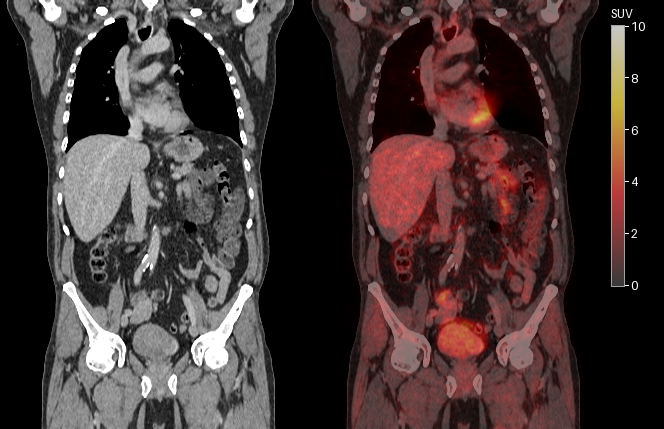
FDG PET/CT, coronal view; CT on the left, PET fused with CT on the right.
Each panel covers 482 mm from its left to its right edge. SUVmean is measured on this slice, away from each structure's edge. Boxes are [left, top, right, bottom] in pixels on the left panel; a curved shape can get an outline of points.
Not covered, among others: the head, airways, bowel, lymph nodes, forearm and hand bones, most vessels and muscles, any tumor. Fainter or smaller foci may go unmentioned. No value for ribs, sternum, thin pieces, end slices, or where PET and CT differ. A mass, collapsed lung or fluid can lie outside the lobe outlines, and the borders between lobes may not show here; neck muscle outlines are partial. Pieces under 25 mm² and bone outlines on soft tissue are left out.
The plane lies in the middle of the trunk.
Anatomy and uptake:
Urinary bladder: [142, 337, 176, 357]; peak SUV 4.9 in this picture
Liver: [63, 135, 149, 241]; SUVmean about 2.7
Left lower lobe: [197, 114, 240, 143] and [182, 131, 191, 134]; SUVmean about 0.1
Right lower lobe: [65, 112, 128, 149]; SUVmean about 0.4
Right middle lobe: [68, 88, 121, 126]; SUVmean about 0.5
Left upper lobe: [168, 21, 237, 125]; SUVmean about 0.5
Right upper lobe: [73, 21, 126, 93]; SUVmean about 0.5
Pancreas: [175, 163, 193, 175]; SUVmean about 2.1
Stomach: [162, 137, 203, 162]; SUVmean about 2.3
Myocardium: [164, 101, 186, 132]; SUVmean about 3.6
Left atrium: [135, 94, 169, 126]; SUVmean about 2.0
Right atrium: [128, 114, 142, 126] and [124, 103, 127, 108]; SUVmean about 1.1
Left ventricle: [165, 111, 172, 125]
Aorta: [141, 36, 169, 55] and [147, 225, 160, 259]; SUVmean about 1.6
Left iliac artery: [185, 296, 194, 323]
Left common iliac artery: [149, 259, 155, 274]
Right iliac artery: [133, 259, 149, 284] and [125, 309, 131, 316]; SUVmean about 1.4
Left iliac vein: [189, 324, 196, 336]
Right iliac vein: [120, 313, 127, 325]
Inferior vena cava: [131, 167, 146, 231] and [127, 126, 142, 147]; SUVmean about 1.7
Portal and splenic vein: [172, 172, 179, 179]
Pulmonary artery: [135, 62, 163, 83]; SUVmean about 1.4
Left gluteus medius: [245, 322, 254, 340]
Right gluteus medius: [56, 305, 67, 344]; SUVmean about 1.4
Left gluteus minimus: [234, 303, 249, 347]; SUVmean about 1.5
Right gluteus minimus: [67, 296, 81, 342]; SUVmean about 2.0
Left iliopsoas: [189, 288, 238, 332] and [222, 358, 236, 392]; SUVmean about 1.0
Right iliopsoas: [80, 287, 122, 332] and [79, 367, 95, 389]; SUVmean about 1.0
Left ilium and acetabulum: outline 245,283 251,287 251,293 244,300 238,316 232,322 232,329 226,340 209,347 206,353 202,354 202,359 197,364 191,355 194,341 203,333 213,332 219,327 233,308 239,297 241,287; SUVmean about 1.4
Left pubic bone: [168, 375, 176, 394]
Right ilium and acetabulum: outline 67,281 72,283 78,299 95,323 106,332 118,335 122,341 125,351 124,361 120,366 118,364 118,354 108,347 89,346 89,335 79,317 77,307 72,298 63,289 63,283; SUVmean about 1.4
Right pubic bone: [140, 377, 150, 396]; SUVmean about 1.1
Left clavicle: [190, 9, 200, 16]
Right clavicle: [96, 7, 106, 16]
Left femur: [205, 345, 227, 368]; SUVmean about 0.8
Right femur: [86, 345, 113, 372]; SUVmean about 0.8
Left humerus: [236, 0, 256, 21]; SUVmean about 0.7
Right humerus: [39, 0, 60, 20]; SUVmean about 0.8
Vertebra: [142, 0, 157, 8]
Right ribs: [104, 19, 113, 25] and [88, 34, 95, 38] and [76, 47, 81, 53] and [70, 64, 75, 72] and [68, 81, 72, 85] and [65, 94, 70, 102] and [63, 111, 69, 123] and [62, 137, 67, 149] and [59, 167, 62, 177] and [58, 193, 60, 203] and [63, 225, 67, 233]
Left ribs: [184, 19, 194, 25] and [204, 34, 211, 38] and [217, 49, 222, 53] and [225, 64, 230, 70] and [229, 77, 234, 83] and [234, 90, 238, 98] and [238, 107, 242, 119] and [241, 131, 245, 143] and [244, 159, 249, 169] and [249, 187, 252, 198] and [247, 219, 251, 228]
Increased uptake in or close to the urinary bladder lies at [136, 320, 171, 353], [148, 352, 151, 353] and [168, 330, 171, 332]; brightest of these: peak SUV 4.9 in this picture.
There is increased uptake outside the named organs at [193, 174, 203, 186], [133, 290, 141, 302] and [196, 200, 202, 213] (brightest of these: peak SUV 5.4 in this picture).